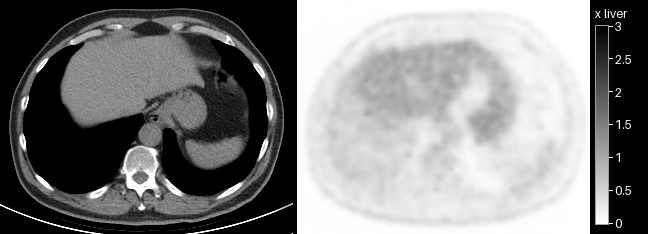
[18F]FDG PET/CT, axial slice; left: CT; right: PET, darker meaning more uptake.
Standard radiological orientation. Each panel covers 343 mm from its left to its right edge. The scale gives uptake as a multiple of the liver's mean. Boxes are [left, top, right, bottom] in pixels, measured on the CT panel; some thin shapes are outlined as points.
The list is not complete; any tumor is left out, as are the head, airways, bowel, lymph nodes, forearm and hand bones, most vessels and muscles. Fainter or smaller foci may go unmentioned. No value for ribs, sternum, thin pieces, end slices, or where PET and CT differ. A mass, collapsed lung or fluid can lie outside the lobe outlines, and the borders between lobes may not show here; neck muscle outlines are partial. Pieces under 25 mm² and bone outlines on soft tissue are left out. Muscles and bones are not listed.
Lower chest and upper abdomen.
The liver is at [63, 36, 200, 119], mean uptake on this slice 0.9 times the whole liver's mean. Left lower lobe outline 224,56 231,69 242,72 255,70 262,81 266,96 266,134 253,166 240,181 209,194 191,194 174,185 165,171 163,151 164,133 167,129 175,135 177,149 185,162 203,170 225,167 239,158 249,144 249,96 235,73 223,66: mean uptake 0.2 times the liver's. Right lower lobe, [23, 45, 143, 192], mean uptake 0.5 times the liver's. The left upper lobe is at [213, 41, 254, 71]. Spleen at [186, 137, 240, 164]. The stomach is at [162, 90, 205, 127], mean uptake 0.8 times the liver's. The aorta is at [138, 123, 162, 145], mean uptake 0.6 times the liver's. Inferior vena cava at [118, 102, 136, 114].